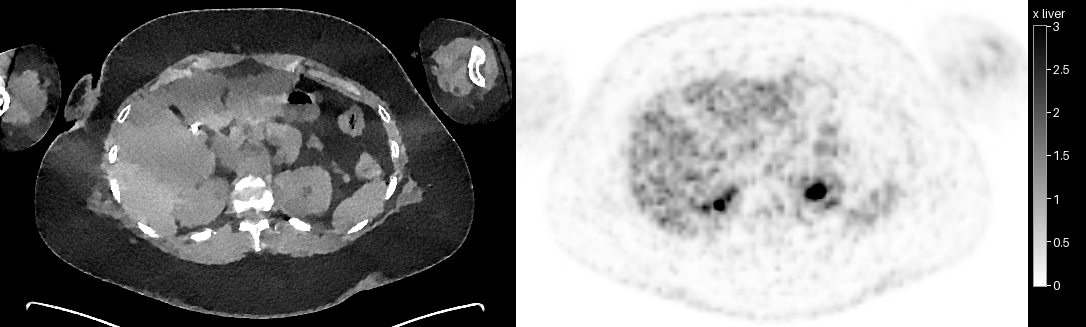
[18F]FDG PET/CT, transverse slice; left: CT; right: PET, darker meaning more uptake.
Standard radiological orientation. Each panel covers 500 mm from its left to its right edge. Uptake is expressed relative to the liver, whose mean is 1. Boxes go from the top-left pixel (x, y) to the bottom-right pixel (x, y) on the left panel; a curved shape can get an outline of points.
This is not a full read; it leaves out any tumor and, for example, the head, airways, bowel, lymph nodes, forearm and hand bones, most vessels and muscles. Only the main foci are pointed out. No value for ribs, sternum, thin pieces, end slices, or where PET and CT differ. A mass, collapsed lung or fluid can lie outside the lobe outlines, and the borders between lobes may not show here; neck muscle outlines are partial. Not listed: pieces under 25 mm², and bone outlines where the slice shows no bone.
Abdominal level.
On this slice:
- Left adrenal gland: (276, 158) to (284, 164)
- Left kidney: (276, 167) to (332, 213); mean uptake 1.4 times the liver's
- Right kidney: (175, 178) to (226, 226); mean uptake 1.6 times the liver's
- Liver: (115, 75) to (295, 235); here 1.0 times the whole liver's mean
- Pancreas: (236, 122) to (301, 160) and (344, 174) to (349, 180); mean uptake 0.6 times the liver's
- Spleen: (333, 179) to (384, 229); mean uptake 0.8 times the liver's
- Stomach: (276, 87) to (320, 120); mean uptake 0.3 times the liver's
- Aorta: (250, 156) to (271, 173); mean uptake 0.8 times the liver's
- Inferior vena cava: (219, 145) to (243, 166); mean uptake 0.6 times the liver's
- Left deep back muscles: (263, 228) to (327, 255); mean uptake 0.2 times the liver's
- Right deep back muscles: (183, 231) to (251, 259); mean uptake 0.2 times the liver's
- Left humerus: (468, 44) to (486, 86); mean uptake 0.4 times the liver's
- Right humerus: (0, 79) to (9, 114)
- Vertebrae (parts of two levels): (233, 178) to (264, 190) and (236, 196) to (272, 210) and outline (262, 221) (268, 222) (268, 226) (258, 234) (260, 250) (255, 250) (253, 249) (255, 242) (252, 234) (248, 230) (239, 229) (239, 225) (257, 225)
- Right ribs: (118, 105) to (130, 121) and (109, 145) to (116, 161) and (111, 180) to (119, 201) and (138, 223) to (157, 236) and (190, 231) to (211, 239)
- Left ribs: (378, 106) to (388, 121) and (391, 140) to (397, 156) and (386, 177) to (396, 198) and (289, 219) to (311, 230) and (348, 220) to (367, 233)
On PET there is increased uptake at (288, 180) to (311, 200), in or next to the left kidney (peak over 3 x liver, where the scale ends). Increased uptake in or close to the right kidney lies at (185, 204) to (194, 211) and (197, 189) to (219, 210); highest among them: peak over 3 x liver, where the scale ends.